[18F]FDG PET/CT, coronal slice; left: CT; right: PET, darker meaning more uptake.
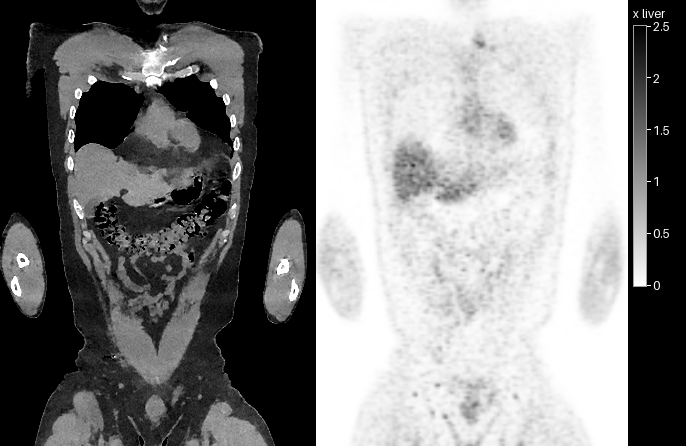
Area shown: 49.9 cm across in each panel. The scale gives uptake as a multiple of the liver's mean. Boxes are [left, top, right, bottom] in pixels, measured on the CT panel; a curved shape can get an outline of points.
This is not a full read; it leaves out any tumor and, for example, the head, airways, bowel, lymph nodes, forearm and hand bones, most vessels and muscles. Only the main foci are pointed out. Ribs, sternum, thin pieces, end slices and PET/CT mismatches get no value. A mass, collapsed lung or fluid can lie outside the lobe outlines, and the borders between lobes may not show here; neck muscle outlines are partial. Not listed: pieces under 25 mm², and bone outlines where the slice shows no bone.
The plane lies in the front part of the trunk.
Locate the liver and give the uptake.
At [74, 144, 174, 205]; here 1.0 times the whole liver's mean.
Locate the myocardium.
At [180, 119, 199, 145].
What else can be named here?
Stomach: [147, 172, 203, 205]; mean uptake 0.1 times the liver's
Left upper lobe: [161, 75, 232, 145]; mean uptake 0.2 times the liver's
Right upper lobe: [81, 81, 141, 104]; mean uptake 0.2 times the liver's
Left ribs: [168, 61, 174, 64] and [188, 65, 198, 74] and [210, 80, 217, 88] and [223, 94, 229, 104] and [230, 115, 234, 125] and [233, 137, 238, 149] and [233, 162, 239, 178] and [232, 205, 235, 208]
Right ribs: [88, 76, 95, 83] and [75, 89, 81, 98] and [70, 106, 74, 118] and [68, 130, 73, 141] and [68, 156, 72, 169] and [73, 200, 81, 214]
Gallbladder: [85, 197, 98, 216]
Sternum: [141, 46, 165, 85]
Right ventricle: [140, 100, 196, 148]; mean uptake 0.7 times the liver's
Right middle lobe: [74, 96, 139, 149]; mean uptake 0.2 times the liver's